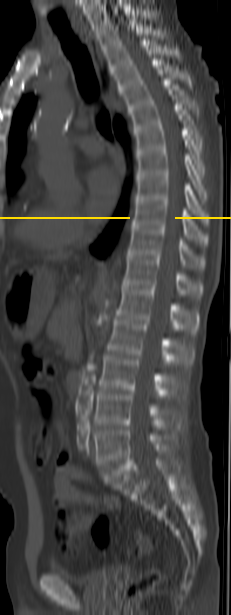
Sagittal CT along the spine; the yellow line, broken over the vertebra, marks the level of the next picture.
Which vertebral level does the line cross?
The line crosses the T10 vertebral body.
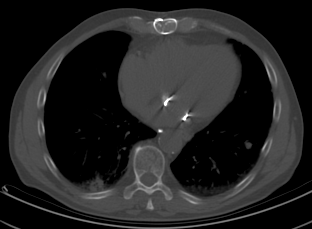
CT, axial slice, bone window.
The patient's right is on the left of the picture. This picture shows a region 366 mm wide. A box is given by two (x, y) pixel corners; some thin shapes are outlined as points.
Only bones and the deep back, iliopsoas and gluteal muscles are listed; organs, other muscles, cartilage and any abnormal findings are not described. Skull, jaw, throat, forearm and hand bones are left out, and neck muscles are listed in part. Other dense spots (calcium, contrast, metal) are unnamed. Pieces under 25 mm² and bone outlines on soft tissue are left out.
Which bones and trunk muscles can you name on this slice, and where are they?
Part of T9 at (147, 200)-(152, 209). The T10 vertebra is at (123, 146)-(172, 199). Left 5th rib: (222, 28)-(229, 33). Left 6th rib at (265, 62)-(276, 86). The left 7th rib is at (273, 101)-(280, 122). Left 8th rib at (261, 139)-(271, 155). Left 9th rib: (225, 174)-(253, 198). Left 10th rib: (178, 191)-(200, 203). The right 6th rib is at (47, 57)-(61, 78). The right 7th rib is at (37, 90)-(44, 108). Right 8th rib: (38, 120)-(43, 137). Right 9th rib: (44, 156)-(57, 177). Right 10th rib at (84, 190)-(114, 198). The sternum is at (153, 23)-(173, 33). The left deep back muscles are at (154, 194)-(189, 211). Right deep back muscles: (105, 193)-(145, 209).